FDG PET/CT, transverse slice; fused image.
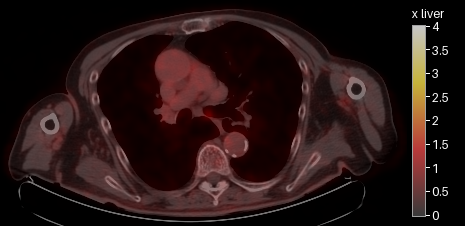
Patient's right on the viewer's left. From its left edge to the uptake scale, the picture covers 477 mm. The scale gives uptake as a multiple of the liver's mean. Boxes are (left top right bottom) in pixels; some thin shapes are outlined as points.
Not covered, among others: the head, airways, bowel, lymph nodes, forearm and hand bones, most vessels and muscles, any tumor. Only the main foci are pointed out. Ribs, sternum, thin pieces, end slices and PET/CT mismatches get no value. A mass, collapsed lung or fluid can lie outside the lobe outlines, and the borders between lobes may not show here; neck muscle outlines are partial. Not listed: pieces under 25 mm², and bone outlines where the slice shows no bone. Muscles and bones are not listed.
Thoracic level.
Left lower lobe (223 110 296 180) and (227 110 241 119): mean uptake 0.2 times the liver's. Right lower lobe, (132 117 218 189), mean uptake 0.3 times the liver's. The left upper lobe is at (186 22 302 112), mean uptake 0.2 times the liver's. The right upper lobe is at (98 35 172 162), mean uptake 0.2 times the liver's. Aorta (155 49 189 82) and (223 131 247 156): mean uptake 0.7 times the liver's. Pulmonary artery, outline 197,66 203,66 208,71 213,89 199,91 188,104 168,116 171,102 187,85, mean uptake 0.8 times the liver's.